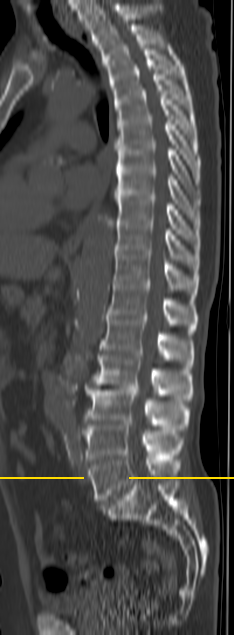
Sagittal CT along the spine; the yellow line, broken over the vertebra, marks the level of the next picture.
The line crosses the L5 vertebral body.
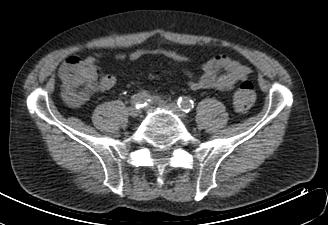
CT, axial slice, soft-tissue window.
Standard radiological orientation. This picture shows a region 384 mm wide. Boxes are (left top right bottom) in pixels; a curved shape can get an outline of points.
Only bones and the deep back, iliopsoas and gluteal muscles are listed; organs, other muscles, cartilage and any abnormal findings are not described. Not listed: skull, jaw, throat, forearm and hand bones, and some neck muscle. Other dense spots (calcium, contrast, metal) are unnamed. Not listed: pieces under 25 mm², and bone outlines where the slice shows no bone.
The L5 vertebra is at (132 110 193 147) and (137 153 151 165) and (171 156 185 166). The left ilium is at outline 274,84 288,90 291,104 285,105 220,161 214,174 215,186 197,200 195,197 201,165 213,150 215,141 244,133 260,121 268,110 270,90. Right ilium: outline 39,88 46,92 49,109 60,122 85,135 106,139 108,148 120,167 121,194 104,183 104,168 90,149 34,111 30,111 27,98. Sacrum at (195 141 214 158) and (108 140 123 157). The left deep back muscles are at (166 172 193 200). Right deep back muscles: (125 167 155 198). Left gluteus maximus: (218 176 252 194). The right gluteus maximus is at (74 178 102 192). The left gluteus medius is at outline 283,110 287,112 286,124 274,150 254,168 233,177 222,177 220,170 223,164. Right gluteus medius at (35 118 101 177). Left iliopsoas: (194 100 267 137). Right iliopsoas at (56 102 127 135).